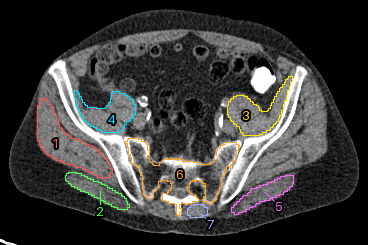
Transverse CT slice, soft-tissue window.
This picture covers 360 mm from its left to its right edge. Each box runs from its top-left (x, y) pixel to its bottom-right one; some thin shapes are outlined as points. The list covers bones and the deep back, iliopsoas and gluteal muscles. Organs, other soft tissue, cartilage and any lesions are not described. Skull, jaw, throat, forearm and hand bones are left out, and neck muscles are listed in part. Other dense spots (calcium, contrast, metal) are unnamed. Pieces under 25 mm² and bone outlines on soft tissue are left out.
Pelvis.
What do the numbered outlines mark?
1: right gluteus medius
2: right gluteus maximus
3: left iliopsoas
4: right iliopsoas
5: left gluteus maximus
6: sacrum
7: left deep back muscles
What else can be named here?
Left ilium: outline (297, 67) (303, 67) (306, 75) (299, 87) (289, 124) (259, 153) (239, 191) (226, 203) (220, 203) (223, 187) (239, 155) (240, 144) (276, 126)
Right ilium: outline (57, 61) (64, 62) (82, 120) (105, 135) (126, 139) (122, 141) (138, 185) (133, 192) (138, 201) (123, 191) (102, 145) (83, 132) (68, 114) (59, 87) (50, 74) (51, 65)
Right deep back muscles: (147, 199) to (173, 217)
Left gluteus medius: outline (313, 95) (318, 95) (323, 102) (324, 143) (321, 152) (250, 183) (248, 178) (254, 165) (304, 129)
Left gluteus minimus: outline (305, 81) (310, 85) (310, 98) (303, 123) (292, 137) (271, 147) (290, 124)
Right gluteus minimus: outline (51, 82) (65, 114) (85, 137) (71, 134) (60, 123) (51, 100)